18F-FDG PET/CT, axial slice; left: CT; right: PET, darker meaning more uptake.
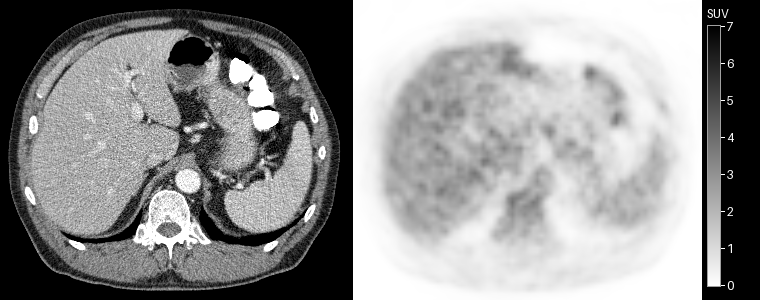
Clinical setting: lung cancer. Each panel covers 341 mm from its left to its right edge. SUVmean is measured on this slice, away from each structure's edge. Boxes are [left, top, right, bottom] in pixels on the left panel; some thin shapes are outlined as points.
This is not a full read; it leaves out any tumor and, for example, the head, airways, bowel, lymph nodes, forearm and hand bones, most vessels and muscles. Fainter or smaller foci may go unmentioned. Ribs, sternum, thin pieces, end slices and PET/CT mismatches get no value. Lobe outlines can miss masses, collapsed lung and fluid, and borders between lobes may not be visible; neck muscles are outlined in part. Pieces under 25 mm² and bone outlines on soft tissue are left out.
Lower chest and upper abdomen.
Liver, [31, 30, 187, 234], SUVmean 2.3. The left lower lobe is at outline 202,210 220,232 233,238 253,238 283,232 260,245 230,243 208,234 200,221. Right lower lobe: [102, 213, 141, 241]. The spleen is at [224, 121, 312, 232], SUVmean 1.8. The stomach is at [167, 35, 256, 171], SUVmean 1.1. The aorta is at [176, 169, 199, 192], SUVmean 2.2. The inferior vena cava is at [145, 152, 163, 168]. Portal and splenic vein at [131, 99, 143, 120] and [124, 70, 136, 83] and [264, 169, 270, 178]. The left deep back muscles are at [174, 247, 261, 278], SUVmean 0.6. Right deep back muscles, [77, 247, 166, 275], SUVmean 0.6. Vertebra [144, 190, 195, 254]: SUVmean 2.8. Right ribs: [30, 116, 36, 132] and [25, 187, 35, 203] and [134, 225, 146, 242] and [70, 241, 84, 249]. Left ribs: [311, 107, 316, 121] and [319, 147, 324, 158] and [305, 205, 313, 221] and [190, 223, 209, 243] and [264, 241, 276, 251].